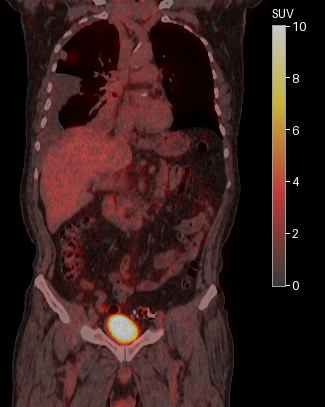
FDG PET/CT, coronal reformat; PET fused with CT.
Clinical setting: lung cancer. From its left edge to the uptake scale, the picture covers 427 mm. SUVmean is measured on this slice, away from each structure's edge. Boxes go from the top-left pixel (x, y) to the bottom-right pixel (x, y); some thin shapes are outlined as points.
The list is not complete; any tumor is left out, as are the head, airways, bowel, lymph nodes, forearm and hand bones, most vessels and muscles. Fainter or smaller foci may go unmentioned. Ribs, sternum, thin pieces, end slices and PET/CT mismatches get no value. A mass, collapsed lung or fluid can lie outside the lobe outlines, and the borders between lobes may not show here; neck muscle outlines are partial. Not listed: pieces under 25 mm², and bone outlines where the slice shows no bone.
The plane lies in the middle of the trunk.
Bladder, (103, 315) to (136, 342), peak above the display maximum of SUV 10. Liver (39, 128) to (130, 233): mean SUV 2.3. The lower lobe of the left lung is at (170, 79) to (221, 138), mean SUV 0.2. Lower lobe of the right lung: (60, 81) to (98, 125) and (100, 88) to (105, 93) and (75, 71) to (80, 74). The upper lobe of the left lung is at (151, 23) to (212, 110), mean SUV 0.5. Upper lobe of the right lung (57, 21) to (118, 85): mean SUV 0.7. Pancreas (156, 159) to (167, 183) and (117, 197) to (132, 213): mean SUV 1.5. Stomach with its contents, (144, 131) to (189, 155), mean SUV 1.5. The left lobe of the thyroid is at (136, 8) to (146, 18). The right lobe of the thyroid is at (128, 8) to (135, 16). Heart muscle outline (158, 99) (165, 99) (170, 103) (172, 121) (163, 130) (149, 132) (142, 127) (142, 124) (145, 126) (158, 126) (166, 117) (166, 111) (163, 105) (158, 102): mean SUV 1.4. Left atrium, (136, 99) to (155, 123), mean SUV 1.8. Right atrium, (117, 101) to (133, 128), mean SUV 1.8. Left ventricle, (144, 101) to (165, 125), mean SUV 1.7. Aorta, (130, 45) to (152, 68) and (133, 90) to (144, 97), mean SUV 1.7. Left external iliac artery: (157, 309) to (162, 316). Right external iliac artery: (88, 308) to (93, 314). The left external iliac or femoral vein is at (153, 315) to (162, 325). Right external iliac or femoral vein at (89, 313) to (97, 325). IVC, (114, 124) to (132, 147) and (117, 176) to (125, 188), mean SUV 1.9. Portal or splenic vein: (93, 178) to (111, 188) and (148, 165) to (155, 172). Pulmonary artery (108, 66) to (156, 89): mean SUV 1.8. The right gluteus minimus is at (37, 293) to (48, 318), mean SUV 0.8. The left iliopsoas muscle is at (164, 291) to (204, 357), mean SUV 0.9. Right iliopsoas muscle outline (53, 291) (85, 309) (86, 322) (78, 325) (75, 331) (71, 331) (70, 315) (54, 297) and (53, 341) to (69, 359): mean SUV 1.1. Left pubis outline (148, 328) (151, 332) (156, 332) (162, 328) (162, 335) (153, 342) (143, 344) (133, 354) (130, 361) (126, 361) (126, 345) (130, 345): mean SUV 1.5. The left iliac bone is at (199, 283) to (215, 308), mean SUV 1.1. Right acetabulum and pubis outline (84, 324) (94, 330) (99, 328) (107, 338) (117, 345) (121, 345) (123, 347) (123, 359) (119, 361) (117, 356) (105, 344) (98, 344) (82, 338) (81, 328): mean SUV 1.5. Right iliac bone, outline (38, 274) (41, 274) (50, 293) (66, 311) (69, 322) (61, 320) (58, 313) (49, 305) (42, 291) (35, 286) (35, 278), mean SUV 1.2. The left clavicle is at (159, 0) to (171, 8). Right clavicle: (93, 0) to (104, 5). Right ribs: (94, 11) to (108, 18) and (79, 19) to (85, 23) and (64, 32) to (70, 37) and (54, 45) to (59, 52) and (51, 64) to (55, 70) and (47, 83) to (50, 93) and (44, 99) to (50, 110) and (41, 118) to (45, 127) and (35, 143) to (38, 149) and (35, 167) to (36, 177). The left ribs are at (161, 17) to (175, 23) and (184, 26) to (191, 31) and (200, 38) to (206, 44) and (208, 53) to (212, 61) and (211, 71) to (215, 78) and (214, 88) to (217, 97) and (214, 105) to (219, 115) and (219, 124) to (224, 134) and (224, 148) to (228, 157) and (225, 182) to (229, 187).